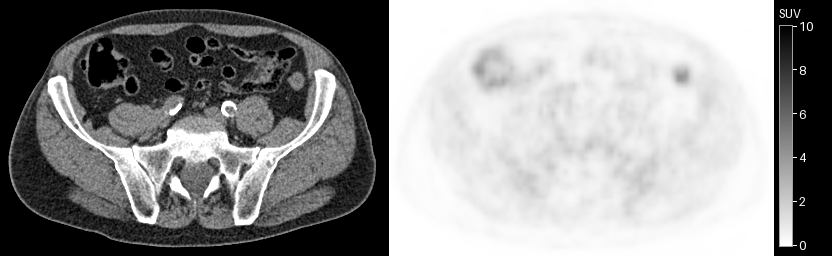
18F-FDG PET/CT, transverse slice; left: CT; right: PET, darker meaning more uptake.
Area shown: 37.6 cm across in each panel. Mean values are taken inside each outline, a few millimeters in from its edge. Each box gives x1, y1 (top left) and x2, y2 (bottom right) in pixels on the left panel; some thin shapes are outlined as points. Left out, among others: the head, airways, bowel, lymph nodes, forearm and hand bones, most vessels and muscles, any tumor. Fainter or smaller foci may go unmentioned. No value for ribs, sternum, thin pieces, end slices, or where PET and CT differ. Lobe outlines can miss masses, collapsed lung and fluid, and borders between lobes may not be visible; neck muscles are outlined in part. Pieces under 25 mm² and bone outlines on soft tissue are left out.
Pelvis.
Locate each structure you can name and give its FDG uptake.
Anatomy and uptake:
Left iliac artery: x1=222 y1=101 x2=236 y2=117
Right iliac artery: x1=162 y1=96 x2=183 y2=113; SUVmean 1.1
Left iliac vein: x1=205 y1=107 x2=227 y2=126
Right iliac vein: x1=157 y1=110 x2=169 y2=127
Left deep back muscles: x1=202 y1=195 x2=227 y2=227; SUVmean 0.6
Right deep back muscles: x1=161 y1=199 x2=189 y2=226; SUVmean 0.7
Left gluteus maximus: x1=264 y1=187 x2=332 y2=221; SUVmean 0.8
Right gluteus maximus: outline 68,188 83,191 120,208 126,218 117,220 80,206 65,194; SUVmean 0.7
Left gluteus medius: x1=268 y1=99 x2=353 y2=201; SUVmean 0.8
Right gluteus medius: x1=36 y1=110 x2=121 y2=200; SUVmean 0.8
Left iliopsoas: x1=236 y1=87 x2=315 y2=144; SUVmean 0.9
Right iliopsoas: x1=73 y1=98 x2=156 y2=144; SUVmean 0.9
Left ilium: outline 318,68 332,74 335,82 326,117 310,137 278,159 252,223 234,223 237,184 257,160 259,151 287,144 310,123 316,101 314,70; SUVmean 1.4
Right ilium: outline 57,74 66,79 67,95 79,124 102,144 132,150 132,157 149,178 155,193 158,212 153,223 137,220 113,159 80,138 60,117 48,92 48,81; SUVmean 1.3
Sacrum: x1=133 y1=128 x2=256 y2=190 and x1=170 y1=178 x2=190 y2=200 and x1=204 y1=176 x2=218 y2=198; SUVmean 1.5